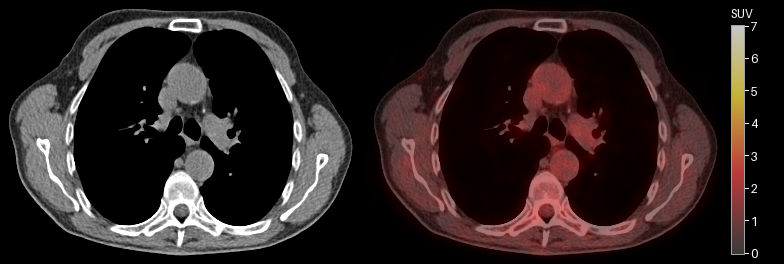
PET/CT with FDG, transverse slice; left: CT; right: fused PET/CT.
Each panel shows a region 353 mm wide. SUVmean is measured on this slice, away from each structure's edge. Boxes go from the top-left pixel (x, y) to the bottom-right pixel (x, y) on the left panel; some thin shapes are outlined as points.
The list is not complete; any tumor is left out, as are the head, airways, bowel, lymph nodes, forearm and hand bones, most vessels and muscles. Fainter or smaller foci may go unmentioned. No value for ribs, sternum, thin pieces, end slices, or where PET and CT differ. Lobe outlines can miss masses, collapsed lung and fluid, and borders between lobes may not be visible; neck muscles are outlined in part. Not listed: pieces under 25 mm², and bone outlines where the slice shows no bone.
The slice passes through the chest.
[{"structure": "left lower lobe", "location": "(201, 139) to (290, 224)", "uptake": "SUVmean 0.3"}, {"structure": "right lower lobe", "location": "(80, 136) to (183, 224)", "uptake": "SUVmean 0.2"}, {"structure": "left upper lobe", "location": "(193, 30) to (292, 152)", "uptake": "SUVmean 0.3"}, {"structure": "right upper lobe", "location": "(74, 28) to (189, 175)", "uptake": "SUVmean 0.3"}, {"structure": "aorta", "location": "(168, 64) to (207, 103) and (185, 148) to (213, 181)", "uptake": "SUVmean 1.5"}, {"structure": "pulmonary artery", "location": "(204, 116) to (226, 144)"}, {"structure": "left deep back muscles", "location": "(185, 228) to (212, 243)", "uptake": "SUVmean 1.0"}, {"structure": "right deep back muscles", "location": "(151, 228) to (175, 243)", "uptake": "SUVmean 1.0"}, {"structure": "left scapula", "location": "outline (319, 154) (325, 154) (327, 161) (319, 170) (315, 185) (302, 202) (284, 219) (281, 219) (280, 216) (298, 203) (313, 184) (316, 176) (316, 159)"}, {"structure": "right scapula", "location": "outline (38, 139) (48, 140) (50, 169) (65, 191) (78, 203) (78, 209) (50, 177) (45, 155) (37, 145)"}, {"structure": "sternum", "location": "(170, 19) to (201, 31)"}, {"structure": "vertebrae (parts of two levels)", "location": "outline (179, 171) (183, 171) (192, 179) (196, 187) (196, 195) (194, 188) (190, 184) (181, 183) (180, 181) (171, 184) (167, 188) (165, 195) (165, 185) (168, 179) and outline (181, 197) (192, 201) (196, 215) (220, 233) (214, 235) (196, 224) (168, 224) (147, 235) (147, 230) (167, 215) (170, 202) and (177, 230) to (183, 244)"}, {"structure": "right ribs", "location": "(70, 85) to (86, 113) and (67, 124) to (72, 144) and (67, 154) to (75, 175) and (77, 190) to (93, 216) and outline (162, 201) (166, 206) (165, 212) (144, 232) (130, 235) (111, 229) (116, 225) (135, 225) (146, 221) (159, 209)"}, {"structure": "left ribs", "location": "(276, 71) to (292, 101) and (294, 122) to (301, 141) and (293, 151) to (298, 169) and (282, 182) to (292, 204) and outline (201, 198) (206, 210) (226, 225) (244, 227) (257, 222) (269, 223) (260, 232) (220, 231) (200, 215) (197, 203)"}]